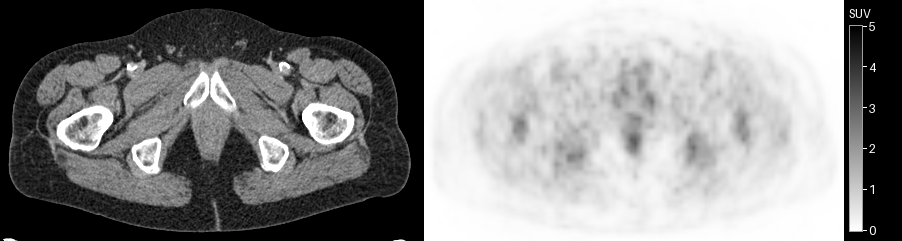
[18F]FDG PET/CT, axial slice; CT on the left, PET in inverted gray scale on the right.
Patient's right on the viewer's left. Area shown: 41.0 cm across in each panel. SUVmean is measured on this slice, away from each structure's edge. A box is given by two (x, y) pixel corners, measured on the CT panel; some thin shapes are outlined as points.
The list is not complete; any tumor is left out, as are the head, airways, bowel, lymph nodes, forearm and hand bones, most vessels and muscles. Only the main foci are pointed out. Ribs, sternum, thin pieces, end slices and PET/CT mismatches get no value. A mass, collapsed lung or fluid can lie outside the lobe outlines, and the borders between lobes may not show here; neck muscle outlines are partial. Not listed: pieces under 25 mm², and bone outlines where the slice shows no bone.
Pelvic level.
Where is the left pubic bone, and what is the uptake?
At (211, 71)-(238, 117); SUVmean 2.0.
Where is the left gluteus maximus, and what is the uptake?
At (239, 145)-(365, 203); SUVmean 0.6.
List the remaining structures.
Right iliopsoas: (94, 85)-(116, 104); SUVmean 1.2
Right ischium: (132, 138)-(161, 174); SUVmean 1.8
Left femur: (302, 103)-(354, 144); SUVmean 1.2
Left ischium: (259, 136)-(288, 170); SUVmean 1.9
Left iliopsoas: (299, 88)-(313, 103)
Right gluteus maximus: (60, 153)-(188, 204); SUVmean 0.7
Right femur: (57, 105)-(112, 150); SUVmean 1.2
Right pubic bone: (183, 71)-(208, 109); SUVmean 1.9